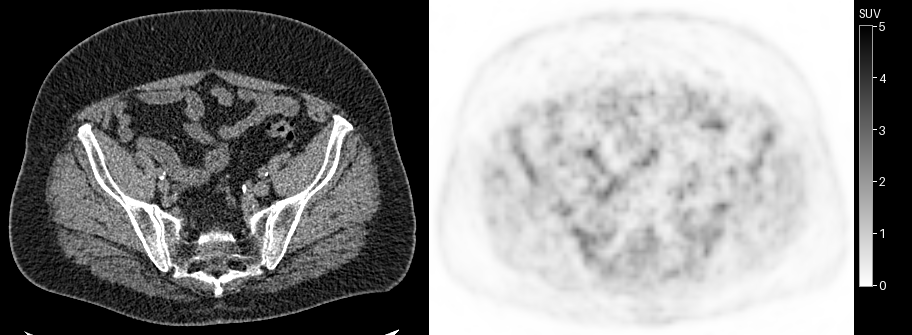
[18F]FDG PET/CT, transverse slice; left: CT; right: PET, darker meaning more uptake.
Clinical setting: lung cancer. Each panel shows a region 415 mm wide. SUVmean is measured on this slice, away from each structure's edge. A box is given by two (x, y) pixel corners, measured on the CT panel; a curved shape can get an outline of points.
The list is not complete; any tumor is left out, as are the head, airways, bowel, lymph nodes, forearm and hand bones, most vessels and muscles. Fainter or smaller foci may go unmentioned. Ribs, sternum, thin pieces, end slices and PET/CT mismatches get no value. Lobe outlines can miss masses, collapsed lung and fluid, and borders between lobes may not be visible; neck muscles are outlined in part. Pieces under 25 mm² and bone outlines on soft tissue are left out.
Pelvis.
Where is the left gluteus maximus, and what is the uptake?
Outline (349, 229) (362, 230) (365, 235) (363, 245) (354, 255) (326, 271) (280, 288) (270, 288) (269, 282) (298, 256); SUVmean about 0.6.
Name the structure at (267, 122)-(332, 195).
Left iliopsoas, SUVmean about 0.8.
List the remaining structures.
Left gluteus medius: (293, 147)-(375, 245); SUVmean about 0.8
Right gluteus medius: (49, 155)-(135, 241); SUVmean about 0.8
Left iliac vein: (253, 181)-(269, 195)
Right iliac artery: (156, 169)-(165, 178)
Right iliopsoas: (98, 135)-(154, 198); SUVmean about 0.9
Right deep back muscles: (183, 278)-(211, 291)
Right iliac vein: (158, 179)-(169, 192)
Right ilium: outline (84, 124) (91, 127) (109, 174) (133, 198) (152, 205) (155, 220) (160, 225) (166, 268) (159, 269) (153, 263) (136, 234) (129, 213) (96, 178) (86, 147) (78, 137) (79, 127); SUVmean about 1.6
Right gluteus maximus: (56, 232)-(166, 294); SUVmean about 0.6
Sacrum: (155, 209)-(271, 295); SUVmean about 1.2
Left iliac artery: (258, 165)-(268, 177)
Left gluteus minimus: outline (346, 135) (354, 138) (355, 146) (345, 172) (329, 191) (313, 200) (313, 195) (335, 172); SUVmean about 0.8
Left deep back muscles: (233, 281)-(243, 288)
Left ilium: outline (335, 115) (342, 116) (351, 129) (343, 135) (334, 172) (303, 205) (285, 252) (274, 268) (269, 269) (266, 246) (272, 207) (276, 202) (299, 193) (320, 171) (333, 137); SUVmean about 1.4
Right gluteus minimus: outline (76, 145) (83, 149) (98, 183) (120, 209) (113, 208) (92, 191) (76, 160) (73, 151); SUVmean about 0.8